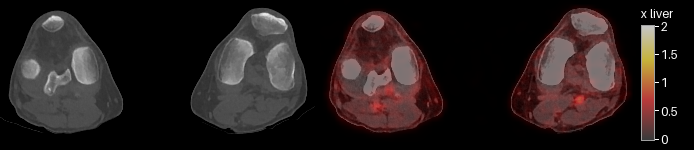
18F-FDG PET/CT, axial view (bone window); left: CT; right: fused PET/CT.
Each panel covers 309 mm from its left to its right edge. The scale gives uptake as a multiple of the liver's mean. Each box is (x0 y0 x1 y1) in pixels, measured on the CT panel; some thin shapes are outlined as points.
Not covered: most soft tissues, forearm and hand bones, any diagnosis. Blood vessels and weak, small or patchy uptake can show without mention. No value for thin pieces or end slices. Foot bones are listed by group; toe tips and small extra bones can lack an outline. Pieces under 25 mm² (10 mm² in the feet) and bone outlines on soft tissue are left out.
Level of the knees.
[{"structure": "left femur", "location": "(218 36 254 87) and (266 41 296 90)", "uptake": "mean uptake 0.1 times the liver's"}, {"structure": "right femur", "location": "(71 45 96 86) and (22 58 42 81)", "uptake": "mean uptake 0.1 times the liver's"}, {"structure": "left patella", "location": "(252 12 286 34)", "uptake": "mean uptake 0.1 times the liver's"}, {"structure": "right patella", "location": "(42 15 64 31)", "uptake": "mean uptake 0.1 times the liver's"}, {"structure": "right tibia", "location": "(34 68 71 95)"}]